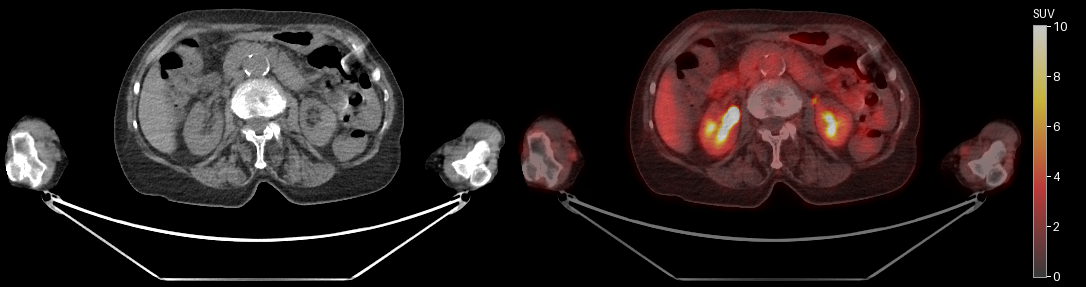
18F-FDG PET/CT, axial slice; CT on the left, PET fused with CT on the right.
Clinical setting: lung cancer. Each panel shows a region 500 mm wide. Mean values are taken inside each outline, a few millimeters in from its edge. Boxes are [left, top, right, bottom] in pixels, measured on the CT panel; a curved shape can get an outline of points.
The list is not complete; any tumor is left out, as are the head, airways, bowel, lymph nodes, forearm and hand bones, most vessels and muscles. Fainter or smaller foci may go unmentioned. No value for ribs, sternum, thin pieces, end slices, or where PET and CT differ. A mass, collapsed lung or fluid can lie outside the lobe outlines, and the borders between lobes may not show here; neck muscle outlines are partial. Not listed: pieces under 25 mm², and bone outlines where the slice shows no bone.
Abdominal level.
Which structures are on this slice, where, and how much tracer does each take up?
| Structure | Location | Uptake |
|---|---|---|
| left kidney | [301, 98, 336, 145] | SUVmean about 5.0 |
| right kidney | [183, 103, 222, 154] | SUVmean about 5.2 |
| liver | [138, 66, 176, 153] | SUVmean about 2.9 |
| stomach | [275, 29, 323, 53] | SUVmean about 1.7 |
| aorta | [243, 52, 268, 76] | SUVmean about 2.8 |
| inferior vena cava | [234, 74, 240, 79] | - |
| left deep back muscles | [267, 140, 328, 184] | SUVmean about 1.0 |
| right deep back muscles | [196, 145, 253, 185] | SUVmean about 1.0 |
| left psoas | [288, 101, 297, 126] | - |
| right psoas | [225, 109, 233, 131] | - |
| left humerus | [454, 140, 491, 177] | SUVmean about 0.5 |
| right humerus | [12, 132, 44, 185] | SUVmean about 0.6 |
| vertebrae (parts of two levels) | [232, 83, 284, 118] and [271, 124, 279, 139] and outline 267,128 272,131 272,135 264,141 262,147 264,166 259,168 255,165 256,145 246,137 244,131 252,131 260,136 | - |
| right rib | [134, 83, 138, 92] | - |
| left ribs | [374, 71, 379, 79] and [384, 91, 388, 99] | - |
Increased uptake in or close to the left kidney lies at [305, 111, 325, 139]; peak over SUV 10, where the scale ends. Increased uptake in or close to the right kidney lies at [188, 106, 223, 147]; peak over SUV 10, where the scale ends.